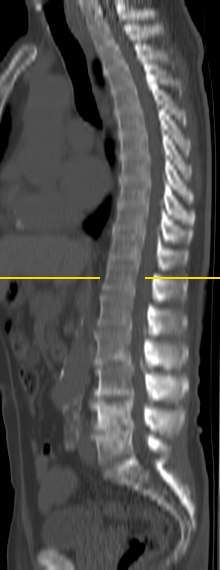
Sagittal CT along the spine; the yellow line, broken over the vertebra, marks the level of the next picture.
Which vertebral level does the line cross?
The slice is at T12.
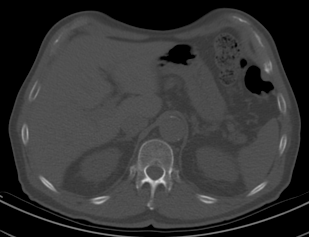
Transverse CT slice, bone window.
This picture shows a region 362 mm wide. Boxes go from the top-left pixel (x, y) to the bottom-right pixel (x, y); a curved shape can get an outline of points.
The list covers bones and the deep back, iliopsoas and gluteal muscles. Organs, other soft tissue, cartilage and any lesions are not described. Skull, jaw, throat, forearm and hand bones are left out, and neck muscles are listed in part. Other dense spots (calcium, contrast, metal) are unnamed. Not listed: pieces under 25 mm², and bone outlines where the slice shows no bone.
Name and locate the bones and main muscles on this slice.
T12 vertebra: (136, 139) to (173, 209). The left 8th rib is at (277, 94) to (285, 112). Left 9th rib: (279, 135) to (286, 153). The left 10th rib is at (248, 182) to (266, 195). Left 11th rib at (197, 195) to (217, 202). Left 12th rib: (173, 170) to (180, 182). Right 8th rib: (29, 81) to (39, 100). Right 9th rib at (22, 124) to (27, 144). The right 10th rib is at (39, 176) to (55, 191). Right 11th rib at (90, 196) to (109, 203). The right 12th rib is at (130, 166) to (136, 178). The left deep back muscles are at (156, 188) to (211, 216). The right deep back muscles are at (101, 186) to (147, 214).